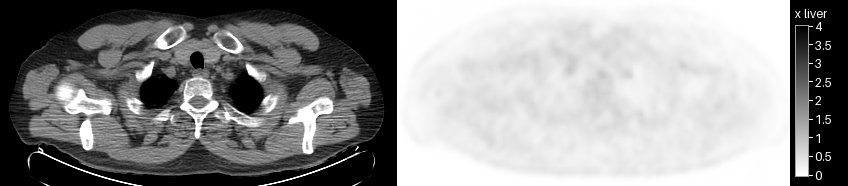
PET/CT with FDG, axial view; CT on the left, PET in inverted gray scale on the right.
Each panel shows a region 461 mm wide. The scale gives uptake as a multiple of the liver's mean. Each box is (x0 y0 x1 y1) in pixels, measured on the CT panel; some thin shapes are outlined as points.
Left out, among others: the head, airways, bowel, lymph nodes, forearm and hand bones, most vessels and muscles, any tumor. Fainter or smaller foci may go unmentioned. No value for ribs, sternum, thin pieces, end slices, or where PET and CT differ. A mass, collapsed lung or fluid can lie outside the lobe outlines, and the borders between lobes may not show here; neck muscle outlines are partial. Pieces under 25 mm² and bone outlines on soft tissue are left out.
Level of the thoracic inlet.
Outlined structures:
- Upper lobe of the left lung: (231 75 260 111)
- Upper lobe of the right lung: (142 76 176 102)
- Left lobe of the thyroid: (197 41 219 63); about 0.6 x liver
- Right lobe of the thyroid: (175 41 196 65)
- Left paraspinal muscles: (203 117 230 143); about 0.5 x liver
- Right paraspinal muscles: (167 114 193 141); about 0.4 x liver
- Left clavicle: (216 32 242 52); about 0.4 x liver
- Right clavicle: (155 28 184 48); about 0.5 x liver
- Right humerus: (58 85 75 101)
- Left scapula: outline 324,97 331,101 332,110 316,117 312,150 304,152 304,127 299,122 289,122 298,110; about 0.5 x liver
- Right scapula: outline 76,89 81,89 88,98 110,101 107,114 95,113 90,117 93,140 88,149 83,146 80,135 81,125 86,117 82,113 70,113 64,107 63,102 70,99; about 0.5 x liver
- Vertebrae (parts of two levels): (184 78 212 101) and outline 184,103 195,109 204,108 210,104 214,106 217,103 217,106 202,119 197,137 195,136 194,118 180,107 and (215 111 227 121) and (170 115 174 120); about 0.7 x liver
- Right ribs: (136 63 152 80) and (127 99 141 113) and (157 109 170 120)
- Left ribs: (246 65 264 80) and (262 95 276 111) and (224 104 256 125)